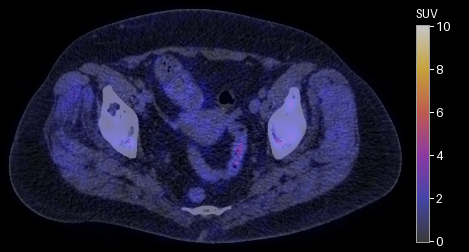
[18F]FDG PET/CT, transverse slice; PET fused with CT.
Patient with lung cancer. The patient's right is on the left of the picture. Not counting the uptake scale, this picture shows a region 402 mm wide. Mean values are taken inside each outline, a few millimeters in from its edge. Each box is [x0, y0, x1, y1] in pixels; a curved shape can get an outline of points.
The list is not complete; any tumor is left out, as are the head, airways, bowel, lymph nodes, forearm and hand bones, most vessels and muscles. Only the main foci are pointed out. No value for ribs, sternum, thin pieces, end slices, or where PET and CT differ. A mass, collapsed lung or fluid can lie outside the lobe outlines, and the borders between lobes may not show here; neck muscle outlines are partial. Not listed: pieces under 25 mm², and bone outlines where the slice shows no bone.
The slice passes through the pelvis.
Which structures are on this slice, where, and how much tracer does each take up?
The left external iliac artery is at [258, 88, 265, 97]. Right external iliac artery: [135, 79, 143, 87]. Left external iliac or femoral vein: [249, 98, 259, 112]. Right external iliac vein: [141, 88, 153, 101]. Left gluteus maximus outline 351,153 350,170 344,180 330,189 274,214 237,223 224,220 229,211 243,202 268,195 291,179: mean SUV 1.0. The right gluteus maximus is at outline 58,151 84,167 150,191 182,211 183,220 174,221 139,204 77,189 61,172, mean SUV 0.8. Left gluteus medius [295, 82, 353, 169]: mean SUV 1.5. The right gluteus medius is at outline 63,94 70,96 68,120 77,135 104,158 114,162 120,168 119,173 109,172 96,164 80,163 58,149 54,140 57,126 55,104, mean SUV 1.3. Left gluteus minimus [300, 82, 320, 150]: mean SUV 0.9. The right gluteus minimus is at outline 84,90 90,96 88,109 91,118 108,149 94,143 81,126 77,108 81,91, mean SUV 1.1. Left iliopsoas muscle [260, 67, 304, 117]: mean SUV 1.1. The right iliopsoas muscle is at [97, 68, 140, 107], mean SUV 1.0. The left iliac bone and acetabulum are at [268, 87, 305, 158], mean SUV 1.8. Right pelvic bone, [98, 87, 137, 157], mean SUV 1.3. Sacrum: [183, 205, 230, 214].